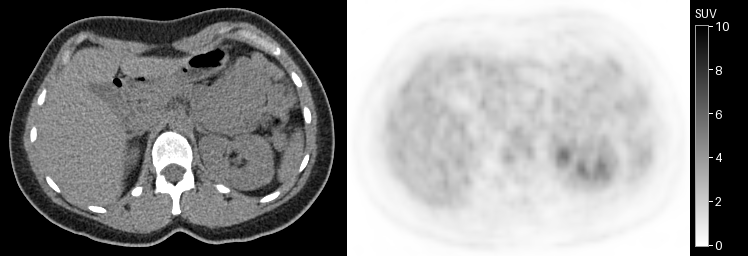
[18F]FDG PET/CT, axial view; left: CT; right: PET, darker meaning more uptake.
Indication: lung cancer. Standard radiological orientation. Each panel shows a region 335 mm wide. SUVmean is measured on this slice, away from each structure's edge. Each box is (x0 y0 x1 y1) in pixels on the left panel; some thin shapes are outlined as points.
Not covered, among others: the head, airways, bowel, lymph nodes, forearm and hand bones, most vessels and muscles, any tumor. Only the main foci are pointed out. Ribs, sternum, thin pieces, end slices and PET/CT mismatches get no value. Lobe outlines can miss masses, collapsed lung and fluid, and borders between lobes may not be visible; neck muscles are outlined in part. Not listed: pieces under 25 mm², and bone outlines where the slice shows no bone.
Abdominal level.
Anatomy and uptake:
- Left adrenal: (197 125 205 133)
- Right adrenal: (130 133 142 136)
- Gallbladder: (89 83 113 99); mean SUV 1.7, below the liver
- Left kidney: (200 136 273 188); mean SUV 3.4, above the liver
- Right kidney: (126 146 138 164)
- Liver: (37 48 187 204); mean SUV 2.3
- Pancreas: (133 79 189 107); mean SUV 2.0, similar to the liver
- Spleen: (279 133 302 181); mean SUV 2.3, similar to the liver
- Stomach with its contents: outline 216,48 224,49 229,57 218,72 192,81 160,78 145,85 136,87 134,84 141,83 143,77 149,79 169,74 188,56; mean SUV 1.3, below the liver
- Aorta: (168 109 189 128); mean SUV 1.8, below the liver
- IVC: (131 111 159 132); mean SUV 2.0, similar to the liver
- Left paraspinal muscles: (183 185 249 224); mean SUV 0.7
- Right paraspinal muscles: (111 191 170 229); mean SUV 0.8
- Right psoas muscle: (145 154 150 168)
- Vertebrae (parts of two levels): (153 133 195 192) and outline 183,180 189,188 185,188 179,194 179,212 173,213 173,196 169,192 162,192 163,183 176,186; mean SUV 2.5
- Right ribs: (39 89 45 102) and (31 126 35 139) and (46 177 58 190) and (131 187 142 195) and (88 206 104 212)
- Left ribs: (293 73 301 85) and (305 106 310 121) and (300 154 309 170) and (217 186 229 192) and (262 193 279 201)
On PET there is increased uptake at (210 148 222 163), (230 162 241 177) and (248 159 259 178), in or next to the left kidney (brightest of these: SUV up to 5.4 here).